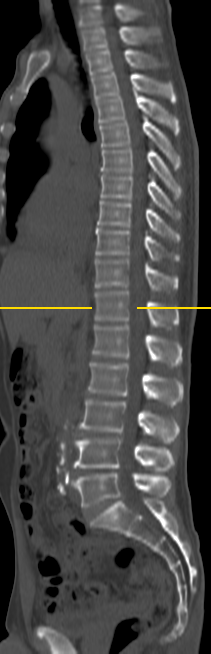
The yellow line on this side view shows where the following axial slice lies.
The line crosses the T12 vertebral body.
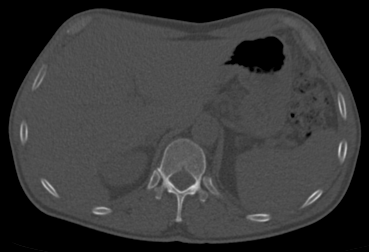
Axial CT, bone window.
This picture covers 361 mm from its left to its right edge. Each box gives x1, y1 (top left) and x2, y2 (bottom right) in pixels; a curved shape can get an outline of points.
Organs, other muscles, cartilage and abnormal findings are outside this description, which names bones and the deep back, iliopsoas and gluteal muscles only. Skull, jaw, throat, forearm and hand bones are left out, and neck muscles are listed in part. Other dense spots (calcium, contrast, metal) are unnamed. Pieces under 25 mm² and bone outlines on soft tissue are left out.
[{"structure": "T12 vertebra", "location": "x1=155 y1=138 x2=206 y2=220"}, {"structure": "left 8th rib", "location": "x1=338 y1=92 x2=345 y2=117"}, {"structure": "left 9th rib", "location": "x1=338 y1=138 x2=347 y2=160"}, {"structure": "left 10th rib", "location": "x1=301 y1=189 x2=322 y2=207"}, {"structure": "left 11th rib", "location": "x1=247 y1=214 x2=271 y2=220"}, {"structure": "left 12th rib", "location": "x1=203 y1=176 x2=220 y2=196"}, {"structure": "right 8th rib", "location": "x1=32 y1=64 x2=46 y2=88"}, {"structure": "right 9th rib", "location": "x1=20 y1=120 x2=26 y2=142"}, {"structure": "right 10th rib", "location": "x1=41 y1=178 x2=57 y2=196"}, {"structure": "right 11th rib", "location": "x1=92 y1=208 x2=109 y2=214"}, {"structure": "right 12th rib", "location": "x1=148 y1=171 x2=159 y2=188"}, {"structure": "left deep back muscles", "location": "x1=186 y1=200 x2=243 y2=233"}, {"structure": "right deep back muscles", "location": "x1=114 y1=195 x2=174 y2=227"}]